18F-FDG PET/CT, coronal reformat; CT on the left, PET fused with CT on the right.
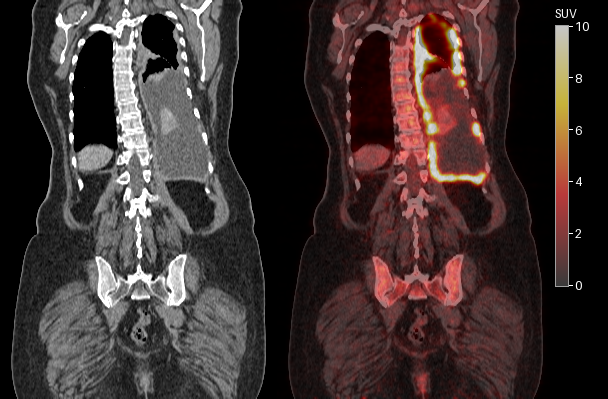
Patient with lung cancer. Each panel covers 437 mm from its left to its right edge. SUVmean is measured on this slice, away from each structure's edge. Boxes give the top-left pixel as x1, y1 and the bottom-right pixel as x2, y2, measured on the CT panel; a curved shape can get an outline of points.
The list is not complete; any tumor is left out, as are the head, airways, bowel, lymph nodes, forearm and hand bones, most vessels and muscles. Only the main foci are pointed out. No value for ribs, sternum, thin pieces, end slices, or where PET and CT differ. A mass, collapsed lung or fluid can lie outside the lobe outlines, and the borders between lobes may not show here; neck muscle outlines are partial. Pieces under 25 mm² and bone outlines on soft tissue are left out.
The plane lies in the back part of the trunk.
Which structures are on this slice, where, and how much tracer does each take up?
[{"structure": "liver", "location": "x1=79 y1=146 x2=111 y2=169", "uptake": "SUVmean about 2.1"}, {"structure": "left lower lobe", "location": "x1=151 y1=60 x2=170 y2=74"}, {"structure": "right lower lobe", "location": "x1=73 y1=60 x2=115 y2=149", "uptake": "SUVmean about 0.8, well below the liver"}, {"structure": "left upper lobe", "location": "x1=145 y1=17 x2=170 y2=63 and x1=159 y1=15 x2=165 y2=20"}, {"structure": "right upper lobe", "location": "x1=76 y1=34 x2=111 y2=72", "uptake": "SUVmean about 0.7, well below the liver"}, {"structure": "left deep back muscles", "location": "x1=142 y1=208 x2=179 y2=271 and x1=128 y1=0 x2=146 y2=16", "uptake": "SUVmean about 1.0"}, {"structure": "right deep back muscles", "location": "x1=96 y1=199 x2=135 y2=274 and x1=105 y1=0 x2=121 y2=25", "uptake": "SUVmean about 0.9"}, {"structure": "left gluteus maximus", "location": "x1=175 y1=287 x2=243 y2=394", "uptake": "SUVmean about 0.7"}, {"structure": "right gluteus maximus", "location": "x1=43 y1=279 x2=112 y2=398", "uptake": "SUVmean about 0.7"}, {"structure": "left gluteus medius", "location": "x1=185 y1=259 x2=204 y2=287", "uptake": "SUVmean about 0.9"}, {"structure": "right gluteus medius", "location": "x1=87 y1=259 x2=97 y2=286"}, {"structure": "left ilium", "location": "x1=167 y1=253 x2=186 y2=304", "uptake": "SUVmean about 3.4"}, {"structure": "right ilium", "location": "x1=95 y1=257 x2=115 y2=306", "uptake": "SUVmean about 3.4"}, {"structure": "sacrum", "location": "x1=107 y1=264 x2=170 y2=306", "uptake": "SUVmean about 2.9"}, {"structure": "left scapula", "location": "outline 204,0 211,1 198,17 198,23 203,30 204,45 204,76 203,80 201,80 202,34 197,25 194,11 182,6 196,9 202,5"}, {"structure": "right scapula", "location": "outline 84,11 86,11 86,14 85,14 84,15 84,16 83,16 82,17 83,20 80,20 78,22 78,23 74,23 73,24 73,25 70,25 69,26 69,27 68,27 67,28 67,31 66,32 66,44 65,45 65,50 64,51 64,57 63,58 61,63 61,62 60,61 60,56 61,55 61,54 62,53 62,51 66,44 66,36 65,35 65,32 64,31 63,31 62,28 61,27 60,27 60,26 59,25 57,25 57,24 56,23 56,19 57,18 59,13 59,14 61,17 61,20 63,22 64,22 64,23 65,24 67,24 68,23 68,22 73,22 74,21 79,21 80,20 80,17 81,17 82,16"}, {"structure": "vertebrae (parts of 17 levels)", "location": "x1=124 y1=0 x2=127 y2=5 and x1=121 y1=9 x2=129 y2=18 and x1=108 y1=17 x2=110 y2=20 and x1=115 y1=17 x2=139 y2=27 and x1=115 y1=28 x2=121 y2=36 and x1=127 y1=32 x2=132 y2=46 and x1=114 y1=47 x2=131 y2=59 and x1=113 y1=60 x2=131 y2=74 and x1=114 y1=73 x2=132 y2=87 and x1=115 y1=86 x2=135 y2=102 and x1=116 y1=99 x2=139 y2=117 and x1=119 y1=114 x2=143 y2=130 and x1=121 y1=131 x2=146 y2=147 and x1=122 y1=150 x2=148 y2=166 and x1=118 y1=170 x2=128 y2=183 and x1=143 y1=170 x2=150 y2=181 and x1=123 y1=187 x2=157 y2=216 and x1=147 y1=208 x2=150 y2=214 and x1=124 y1=212 x2=127 y2=214 and x1=135 y1=217 x2=140 y2=231 and x1=136 y1=234 x2=140 y2=246 and x1=136 y1=247 x2=141 y2=258", "uptake": "SUVmean about 3.1 outside the focus"}, {"structure": "right ribs", "location": "x1=91 y1=24 x2=113 y2=33 and x1=79 y1=39 x2=84 y2=46 and x1=113 y1=41 x2=116 y2=50 and x1=72 y1=54 x2=76 y2=65 and x1=69 y1=73 x2=73 y2=83 and x1=70 y1=92 x2=73 y2=102 and x1=70 y1=111 x2=72 y2=121 and x1=116 y1=116 x2=118 y2=123 and x1=69 y1=133 x2=73 y2=143 and x1=117 y1=137 x2=120 y2=141 and x1=117 y1=155 x2=122 y2=164 and x1=73 y1=157 x2=75 y2=166 and x1=79 y1=178 x2=82 y2=188"}, {"structure": "left ribs", "location": "x1=165 y1=11 x2=175 y2=18 and x1=140 y1=15 x2=145 y2=21 and x1=176 y1=24 x2=182 y2=31 and x1=135 y1=30 x2=137 y2=36 and x1=180 y1=37 x2=184 y2=46 and x1=133 y1=43 x2=134 y2=48 and x1=181 y1=52 x2=185 y2=61 and x1=183 y1=67 x2=187 y2=76 and x1=186 y1=88 x2=190 y2=98 and x1=194 y1=109 x2=198 y2=117 and x1=202 y1=133 x2=206 y2=143 and x1=208 y1=163 x2=210 y2=171 and x1=205 y1=187 x2=208 y2=192"}]
Increased uptake in the chest, left of the midline, next to the left upper lobe covers x1=127 y1=13 x2=209 y2=184 (peak over SUV 10, where the scale ends). A focus of increased uptake lies in the lower chest or upper abdomen, left of the midline, at x1=194 y1=120 x2=203 y2=141; peak over SUV 10, where the scale ends. There is a focus of increased uptake at the edge of the spine (peak SUV 4.7 in this picture), at x1=126 y1=94 x2=134 y2=100. There is a focus of increased uptake in the lower chest or upper abdomen, left of the midline (peak SUV 3.5 in this picture), at x1=174 y1=120 x2=178 y2=123. At the edge of a vertebra, degenerative change or muscle can take up FDG; infection, inflammation or a tumor can look the same.